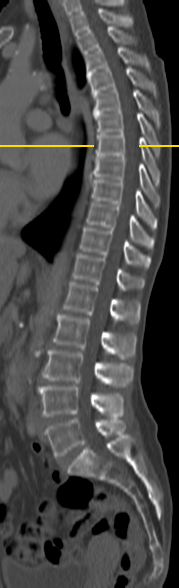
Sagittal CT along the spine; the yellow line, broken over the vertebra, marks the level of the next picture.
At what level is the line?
The line crosses the T7 vertebral body.
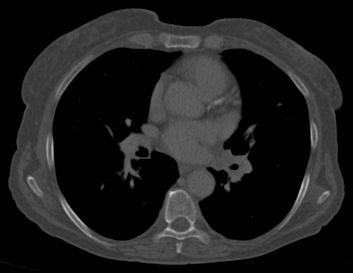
Axial CT, bone window.
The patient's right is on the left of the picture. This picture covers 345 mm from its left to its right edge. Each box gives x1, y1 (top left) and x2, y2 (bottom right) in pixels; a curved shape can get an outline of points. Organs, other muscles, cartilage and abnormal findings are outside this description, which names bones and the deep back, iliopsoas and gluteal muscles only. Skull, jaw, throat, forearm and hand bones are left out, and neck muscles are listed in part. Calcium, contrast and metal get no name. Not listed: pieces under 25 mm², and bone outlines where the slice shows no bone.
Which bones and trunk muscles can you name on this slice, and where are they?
Labeled structures:
- Part of T6: x1=177 y1=241 x2=182 y2=253
- T7: x1=152 y1=191 x2=209 y2=243
- Left rib 5: x1=290 y1=73 x2=309 y2=95
- Left rib 6: x1=311 y1=123 x2=316 y2=149
- Left rib 7: x1=277 y1=175 x2=309 y2=229
- Right rib 5: x1=56 y1=63 x2=85 y2=99
- Right rib 6: x1=46 y1=135 x2=53 y2=169
- Right rib 7: outline 60,200 67,203 71,211 90,230 92,237 113,245 97,242 83,232 68,216
- Sternum: x1=165 y1=36 x2=197 y2=47
- Left scapula: x1=318 y1=192 x2=328 y2=202
- Right scapula: x1=27 y1=177 x2=41 y2=195
- Left paraspinal muscles: x1=185 y1=240 x2=218 y2=256
- Right paraspinal muscles: x1=143 y1=238 x2=173 y2=254